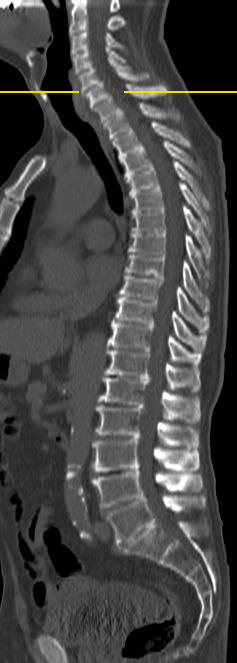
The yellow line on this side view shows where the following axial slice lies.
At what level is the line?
The line crosses the C6 vertebral body.
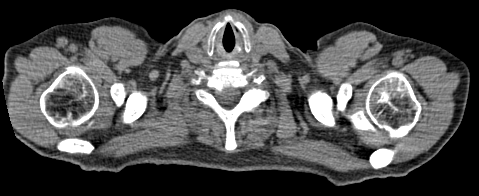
Transverse CT slice, soft-tissue window.
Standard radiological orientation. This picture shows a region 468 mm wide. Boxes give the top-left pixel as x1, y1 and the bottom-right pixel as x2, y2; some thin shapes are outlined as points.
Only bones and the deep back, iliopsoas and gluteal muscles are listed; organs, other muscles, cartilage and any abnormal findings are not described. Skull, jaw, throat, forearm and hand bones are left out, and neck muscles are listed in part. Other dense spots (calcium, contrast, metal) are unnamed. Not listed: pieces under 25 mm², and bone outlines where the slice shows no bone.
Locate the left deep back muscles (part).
At x1=238 y1=115 x2=270 y2=145.
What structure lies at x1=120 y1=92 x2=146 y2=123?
Right clavicle.
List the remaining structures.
Right deep back muscles (part): x1=184 y1=109 x2=220 y2=139
Part of C5: x1=219 y1=62 x2=236 y2=64
Part of C7: outline 198,89 210,94 226,111 233,109 252,89 268,92 268,96 234,118 236,147 226,148 226,123 211,105 198,99
Right scapula: x1=59 y1=138 x2=92 y2=153 and x1=111 y1=85 x2=127 y2=112 and x1=88 y1=118 x2=99 y2=125
Left humerus: x1=365 y1=73 x2=420 y2=136
Left clavicle: x1=309 y1=91 x2=337 y2=126
Right humerus: x1=40 y1=67 x2=98 y2=126
Left scapula: outline 342,86 350,89 345,111 354,114 363,110 377,131 358,128 345,118 337,119 333,101 and x1=370 y1=148 x2=393 y2=168
C6 vertebra: x1=192 y1=69 x2=263 y2=88